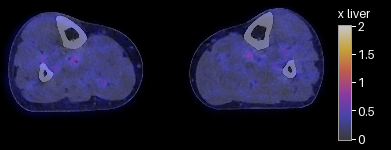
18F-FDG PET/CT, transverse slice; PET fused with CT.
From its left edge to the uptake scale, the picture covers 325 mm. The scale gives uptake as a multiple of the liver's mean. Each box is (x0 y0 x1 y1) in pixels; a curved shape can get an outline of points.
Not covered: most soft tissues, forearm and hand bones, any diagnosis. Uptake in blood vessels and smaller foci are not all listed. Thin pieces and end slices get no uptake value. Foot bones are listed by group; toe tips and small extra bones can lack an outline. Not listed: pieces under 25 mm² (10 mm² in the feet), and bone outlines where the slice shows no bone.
The slice passes through the lower legs.
| Structure | Location | Uptake |
|---|---|---|
| left fibula | (283 59 296 76) | - |
| right fibula | (39 63 53 81) | - |
| left tibia | (244 11 274 49) | mean uptake 0.1 times the liver's |
| right tibia | (55 16 85 49) | mean uptake 0.1 times the liver's |